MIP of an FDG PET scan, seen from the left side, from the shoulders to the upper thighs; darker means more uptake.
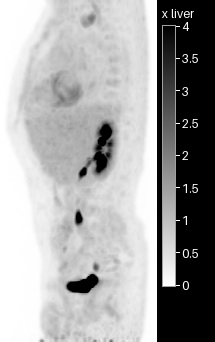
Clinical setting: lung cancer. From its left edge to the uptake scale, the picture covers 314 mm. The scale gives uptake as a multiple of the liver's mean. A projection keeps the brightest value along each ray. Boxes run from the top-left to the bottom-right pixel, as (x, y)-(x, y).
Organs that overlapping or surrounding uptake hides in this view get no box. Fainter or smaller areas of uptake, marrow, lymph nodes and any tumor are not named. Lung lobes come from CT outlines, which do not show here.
| Structure | Location | Uptake |
|---|---|---|
| heart | (30, 64)-(92, 115) | up to 2.2 x liver |
| liver | (22, 99)-(121, 195) | around 1.1 on the scale as projected |
| bladder | (63, 274)-(100, 295) | peak above the display maximum of 4 x liver |
| kidney region | (83, 116)-(118, 187) | peak above the display maximum of 4 x liver |
Focal uptake at the level of the chest, at (80, 11)-(95, 27): up to 2.2 x liver.
Further areas of uptake project over the abdomen or pelvis at (73, 209)-(83, 225) and (92, 264)-(98, 270); highest among them: peak above the display maximum of 4 x liver.